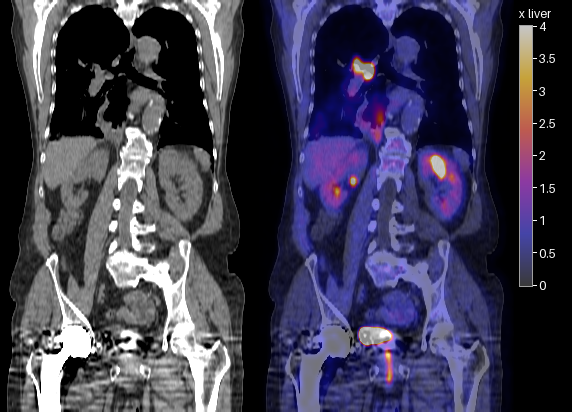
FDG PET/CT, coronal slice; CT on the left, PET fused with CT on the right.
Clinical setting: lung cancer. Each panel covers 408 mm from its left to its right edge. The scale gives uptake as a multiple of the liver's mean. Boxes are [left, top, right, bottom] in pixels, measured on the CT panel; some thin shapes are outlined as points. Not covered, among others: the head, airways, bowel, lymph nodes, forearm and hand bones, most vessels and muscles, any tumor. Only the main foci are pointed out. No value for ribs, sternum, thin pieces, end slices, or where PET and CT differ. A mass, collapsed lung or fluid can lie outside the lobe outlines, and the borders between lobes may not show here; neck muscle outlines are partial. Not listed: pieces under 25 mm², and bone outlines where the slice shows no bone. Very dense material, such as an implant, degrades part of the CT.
The plane lies in the middle of the trunk.
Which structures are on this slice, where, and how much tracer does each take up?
[{"structure": "urinary bladder", "location": "[116, 346, 118, 355]"}, {"structure": "left kidney", "location": "[158, 147, 202, 221]", "uptake": "mean uptake 2.3 times the liver's"}, {"structure": "right kidney", "location": "[62, 150, 107, 208]", "uptake": "mean uptake 1.3 times the liver's"}, {"structure": "liver", "location": "[43, 137, 96, 189]", "uptake": "mean uptake on this slice 1.1 times the whole liver's mean"}, {"structure": "left lower lobe", "location": "[158, 94, 211, 152]", "uptake": "mean uptake 0.2 times the liver's"}, {"structure": "right lower lobe", "location": "[52, 78, 81, 121] and [110, 81, 124, 93] and [70, 122, 79, 130] and [86, 125, 92, 130]", "uptake": "mean uptake 0.3 times the liver's"}, {"structure": "left upper lobe", "location": "[133, 9, 202, 99]", "uptake": "mean uptake 0.2 times the liver's"}, {"structure": "right upper lobe", "location": "[56, 6, 128, 80]", "uptake": "mean uptake 0.2 times the liver's"}, {"structure": "aorta", "location": "[142, 103, 161, 133] and [138, 37, 160, 61]", "uptake": "mean uptake 0.7 times the liver's"}, {"structure": "right iliac vein", "location": "[97, 287, 102, 299]"}, {"structure": "pulmonary artery", "location": "[147, 72, 162, 80]"}, {"structure": "left gluteus medius", "location": "[191, 250, 228, 336]", "uptake": "mean uptake 0.4 times the liver's"}, {"structure": "right gluteus medius", "location": "[23, 265, 50, 336]", "uptake": "mean uptake 0.4 times the liver's"}, {"structure": "left gluteus minimus", "location": "outline 186,287 190,287 192,290 194,302 205,321 209,336 203,336 199,328 196,327 185,299", "uptake": "mean uptake 0.4 times the liver's"}, {"structure": "right gluteus minimus", "location": "[50, 290, 61, 330]", "uptake": "mean uptake 0.5 times the liver's"}, {"structure": "left psoas", "location": "[146, 172, 157, 211]"}, {"structure": "left iliacus", "location": "[168, 256, 180, 271]"}, {"structure": "right iliopsoas", "location": "outline 114,165 115,180 107,209 104,249 99,262 88,311 82,314 77,306 66,296 67,284 69,281 75,281 76,284 84,283 84,259 92,212", "uptake": "mean uptake 0.7 times the liver's"}, {"structure": "left ilium and acetabulum", "location": "[162, 240, 194, 349]", "uptake": "mean uptake 0.6 times the liver's"}, {"structure": "left pubic bone", "location": "[139, 365, 149, 377]"}, {"structure": "right hip bone", "location": "outline 50,256 56,256 57,259 55,277 63,296 76,306 80,314 88,321 89,327 94,334 92,340 94,352 89,352 88,355 85,355 84,346 80,342 64,342 62,339 62,309 50,268 46,264", "uptake": "mean uptake 0.3 times the liver's"}, {"structure": "right pubic bone", "location": "[110, 365, 118, 380]"}, {"structure": "sacrum", "location": "[142, 262, 164, 283]"}, {"structure": "left femur", "location": "[171, 328, 229, 411]", "uptake": "mean uptake 0.4 times the liver's"}, {"structure": "right femur", "location": "[27, 331, 91, 411]", "uptake": "mean uptake 0.2 times the liver's"}, {"structure": "left scapula", "location": "outline 185,0 216,0 219,3 219,8 214,16 214,30 217,31 222,53 220,99 217,96 218,84 215,56 209,25 202,12 195,5 190,5", "uptake": "mean uptake 0.6 times the liver's"}, {"structure": "right scapula", "location": "outline 35,0 62,0 62,2 56,2 52,6 44,25 39,56 41,102 37,93 33,61 34,34 37,24 34,8", "uptake": "mean uptake 0.6 times the liver's"}, {"structure": "vertebrae (parts of 10 levels)", "location": "[117, 0, 147, 11] and [120, 12, 135, 24] and [136, 128, 138, 133] and [124, 134, 149, 155] and [118, 153, 148, 177] and [118, 175, 127, 189] and [136, 178, 141, 189] and [113, 200, 119, 208] and [133, 200, 143, 211] and [130, 218, 154, 233] and [109, 222, 116, 230] and [133, 234, 153, 252] and [109, 240, 116, 252] and [111, 250, 132, 258] and [107, 259, 150, 286]", "uptake": "mean uptake 0.9 times the liver's"}, {"structure": "right ribs", "location": "[98, 0, 102, 2] and [72, 6, 80, 11] and [114, 9, 117, 11] and [61, 19, 66, 24] and [53, 34, 56, 40] and [51, 50, 54, 58] and [51, 66, 55, 74] and [52, 81, 55, 93] and [50, 103, 53, 114] and [45, 128, 48, 136] and [40, 153, 44, 161] and [39, 187, 41, 196]"}, {"structure": "left ribs", "location": "[163, 3, 176, 8] and [186, 16, 191, 21] and [196, 31, 199, 36] and [197, 47, 201, 52] and [199, 62, 203, 71] and [200, 78, 203, 90] and [204, 100, 206, 108] and [210, 122, 212, 133] and [213, 150, 216, 158] and [214, 181, 217, 189]"}]
On PET there is increased uptake at [168, 153, 187, 180] and [189, 175, 195, 180], in or next to the left kidney (highest among them: peak over 4 x liver, where the scale ends). On PET there is increased uptake at [74, 187, 80, 196] and [91, 175, 97, 186], in or next to the right kidney (highest among them: peak over 4 x liver, where the scale ends).
A focus of increased uptake lies in the right lung field, in or next to the right upper lobe, at [92, 56, 116, 80]; peak over 4 x liver, where the scale ends. Focal uptake in the chest, right of the midline, at [111, 106, 126, 139]: peak uptake 2.7 times the liver's mean. There is a focus of increased uptake in the chest, right of the midline (peak uptake 1.5 times the liver's mean), at [103, 122, 107, 127]. Focal uptake in the chest, right of the midline, at [91, 91, 94, 96]: peak uptake 1.4 times the liver's mean.
There is increased uptake at [100, 328, 132, 345] and [126, 350, 132, 383] (brightest of these: peak over 4 x liver, where the scale ends).